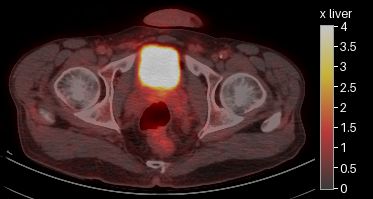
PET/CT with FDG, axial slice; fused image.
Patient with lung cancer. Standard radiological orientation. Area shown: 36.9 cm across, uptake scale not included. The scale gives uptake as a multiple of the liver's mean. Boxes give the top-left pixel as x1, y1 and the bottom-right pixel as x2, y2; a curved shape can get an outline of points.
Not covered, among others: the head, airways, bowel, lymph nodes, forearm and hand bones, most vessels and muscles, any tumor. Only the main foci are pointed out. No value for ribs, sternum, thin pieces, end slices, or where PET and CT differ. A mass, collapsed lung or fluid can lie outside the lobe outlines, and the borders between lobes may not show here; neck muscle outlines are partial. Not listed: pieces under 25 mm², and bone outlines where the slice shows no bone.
Pelvic level.
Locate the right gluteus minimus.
At x1=39 y1=85 x2=51 y2=109.
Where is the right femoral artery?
At x1=97 y1=46 x2=104 y2=54.
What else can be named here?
Left iliopsoas: x1=225 y1=54 x2=250 y2=72; mean uptake 0.3 times the liver's
Right femoral vein: x1=106 y1=49 x2=111 y2=55
Right gluteus medius: x1=15 y1=70 x2=42 y2=119; mean uptake 0.4 times the liver's
Right acetabulum, superior pubic ramus and ischium: outline 133,54 135,56 131,66 120,72 112,82 111,111 118,129 93,124 75,115 105,97 105,83 98,70; mean uptake 0.5 times the liver's
Left femur: x1=220 y1=73 x2=266 y2=115 and x1=264 y1=113 x2=279 y2=130; mean uptake 0.2 times the liver's
Left femoral vein: x1=211 y1=54 x2=218 y2=61
Urinary bladder: x1=131 y1=48 x2=184 y2=88; peak above 4 times the liver's mean, the top of the scale
Right femur: x1=54 y1=67 x2=99 y2=110 and x1=45 y1=114 x2=49 y2=119; mean uptake 0.2 times the liver's
Right gluteus maximus: x1=31 y1=125 x2=137 y2=171; mean uptake 0.3 times the liver's
Left gluteus maximus: x1=176 y1=129 x2=291 y2=172; mean uptake 0.3 times the liver's
Right iliopsoas: x1=73 y1=49 x2=95 y2=63; mean uptake 0.4 times the liver's
Left femoral artery: x1=219 y1=50 x2=227 y2=58
Coccyx or lowest sacrum: x1=147 y1=161 x2=167 y2=170
Left acetabulum, superior pubic ramus and ischium: outline 186,56 221,76 214,90 214,101 219,107 224,105 240,116 242,119 239,122 200,137 199,133 208,116 207,84 202,75 196,75 189,69; mean uptake 0.4 times the liver's